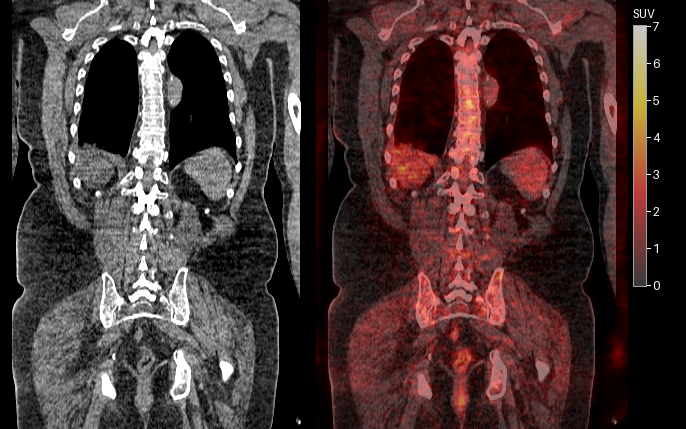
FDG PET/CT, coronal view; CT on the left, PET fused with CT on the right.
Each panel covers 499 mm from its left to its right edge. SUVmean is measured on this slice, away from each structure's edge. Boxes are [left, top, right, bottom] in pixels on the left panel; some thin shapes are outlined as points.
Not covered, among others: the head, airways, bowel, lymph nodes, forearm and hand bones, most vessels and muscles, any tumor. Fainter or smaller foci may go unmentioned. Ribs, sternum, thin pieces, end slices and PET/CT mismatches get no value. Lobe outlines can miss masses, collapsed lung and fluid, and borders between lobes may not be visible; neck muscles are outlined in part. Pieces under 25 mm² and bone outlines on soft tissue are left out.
The plane lies in the back part of the trunk.
Structures:
Liver: [75, 148, 114, 186]; SUVmean 2.5
Left lower lobe: [168, 41, 234, 168]; SUVmean 0.5, well below the liver
Right lower lobe: [77, 45, 138, 156]; SUVmean 0.6, well below the liver
Left upper lobe: [175, 30, 218, 65]; SUVmean 0.5, well below the liver
Right upper lobe: [90, 39, 128, 68]; SUVmean 0.7, well below the liver
Spleen: [183, 148, 231, 199]; SUVmean 1.8, below the liver
Aorta: [166, 73, 182, 108]; SUVmean 1.6, below the liver
Left deep back muscles: [148, 210, 187, 274] and [155, 0, 176, 25]; SUVmean 1.2
Right deep back muscles: [97, 204, 139, 286] and [127, 0, 149, 29]; SUVmean 1.1
Left gluteus maximus: [237, 320, 252, 400] and [219, 405, 238, 428]; SUVmean 1.1
Right gluteus maximus: [34, 288, 84, 428]; SUVmean 1.1
Left gluteus medius: [186, 272, 240, 357]; SUVmean 1.1
Right gluteus medius: [89, 279, 100, 308]
Left ilium: [169, 266, 189, 325]; SUVmean 2.3
Left hip bone: [170, 348, 189, 400]; SUVmean 1.5
Right ilium: [99, 272, 118, 327]; SUVmean 2.2
Right ischium: [101, 373, 115, 398]; SUVmean 1.4
Sacrum: [112, 288, 171, 323]; SUVmean 1.9
Left femur: [219, 360, 232, 379]
Left humerus: [288, 92, 300, 130]; SUVmean 1.3
Left scapula: outline 200,0 210,0 210,3 215,7 225,9 233,22 243,21 244,29 242,33 236,33 229,17 221,10; SUVmean 1.5
Right scapula: outline 101,0 106,0 106,3 100,8 97,8 95,12 89,14 85,20 82,18 77,24 70,40 65,40 63,38 64,30 73,30 77,19 83,13 85,15 95,9 101,3; SUVmean 1.6
Vertebrae (parts of 17 levels): [150, 0, 154, 8] and [150, 15, 154, 23] and [143, 21, 172, 36] and [133, 22, 139, 29] and [157, 36, 163, 53] and [141, 37, 148, 46] and [141, 52, 160, 68] and [141, 71, 161, 83] and [142, 84, 162, 98] and [143, 99, 163, 113] and [141, 116, 164, 130] and [140, 131, 163, 147] and [138, 148, 163, 166] and [135, 167, 142, 179] and [154, 169, 160, 179] and outline 138,182 144,195 148,195 154,185 156,185 160,193 166,193 165,198 155,198 153,200 152,213 148,211 146,201 142,204 142,211 136,213 138,197 131,194 122,194 124,187 133,189 and [131, 202, 135, 213] and [154, 204, 158, 214] and [165, 212, 170, 216] and [139, 214, 152, 231] and [132, 227, 134, 231] and [153, 229, 156, 233] and [140, 234, 146, 248] and [169, 234, 171, 237] and [139, 257, 147, 269] and [132, 274, 156, 289]; SUVmean 2.4
Right ribs: [108, 26, 120, 31] and [126, 36, 137, 44] and [92, 37, 105, 51] and [138, 51, 142, 59] and [84, 54, 92, 63] and [77, 69, 83, 80] and [76, 86, 81, 96] and [74, 103, 79, 113] and [70, 124, 75, 136] and [133, 148, 136, 156] and [68, 152, 73, 162] and [121, 170, 132, 183] and [73, 178, 79, 186] and [96, 191, 97, 196]
Left ribs: [176, 21, 208, 31] and [165, 36, 172, 44] and [212, 39, 221, 50] and [161, 51, 164, 59] and [219, 56, 226, 65] and [224, 73, 231, 83] and [227, 90, 232, 100] and [230, 112, 234, 125] and [236, 137, 240, 147] and [164, 152, 167, 160] and [236, 163, 240, 171] and [160, 172, 167, 183] and [228, 189, 232, 196] and [205, 208, 208, 213]